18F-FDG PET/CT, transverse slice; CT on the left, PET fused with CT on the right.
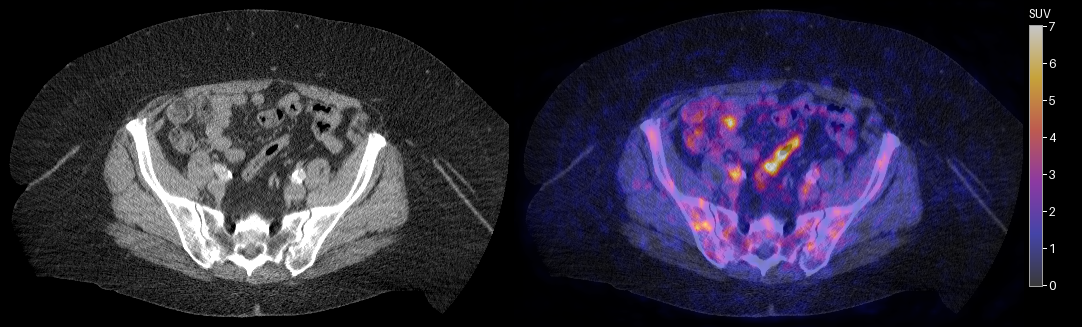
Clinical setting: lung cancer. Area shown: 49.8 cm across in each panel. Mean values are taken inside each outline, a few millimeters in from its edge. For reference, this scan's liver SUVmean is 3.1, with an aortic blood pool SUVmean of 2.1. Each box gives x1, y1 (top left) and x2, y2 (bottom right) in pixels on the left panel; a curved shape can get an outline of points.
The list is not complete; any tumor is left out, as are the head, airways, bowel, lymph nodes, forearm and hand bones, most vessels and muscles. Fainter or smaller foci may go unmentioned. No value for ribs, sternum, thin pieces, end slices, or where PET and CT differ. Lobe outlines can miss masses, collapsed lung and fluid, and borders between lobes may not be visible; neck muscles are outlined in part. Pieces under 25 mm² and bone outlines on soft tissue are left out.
The slice passes through the pelvis.
Structures:
- Left iliac artery: x1=293 y1=169 x2=305 y2=179
- Right iliac artery: x1=213 y1=163 x2=226 y2=176
- Left iliac vein: x1=287 y1=184 x2=305 y2=200; SUVmean about 2.6, below the liver
- Right iliac vein: x1=209 y1=178 x2=221 y2=193
- Left deep back muscles: x1=256 y1=266 x2=283 y2=282; SUVmean about 0.9
- Right deep back muscles: x1=216 y1=263 x2=245 y2=279; SUVmean about 1.1
- Left gluteus maximus: x1=313 y1=235 x2=391 y2=273; SUVmean about 0.6
- Right gluteus maximus: outline 112,223 169,244 191,261 197,273 182,273 133,253 113,239 107,230; SUVmean about 0.6
- Left gluteus medius: outline 389,157 397,158 402,167 405,195 402,219 324,248 324,241 341,220 372,196; SUVmean about 1.1
- Right gluteus medius: x1=104 y1=149 x2=177 y2=239; SUVmean about 1.3
- Left gluteus minimus: outline 383,149 385,157 374,185 362,200 356,202 369,182 379,150
- Right gluteus minimus: outline 125,138 129,138 134,144 138,166 151,191 142,188 136,180 129,152 125,146
- Left iliopsoas: x1=306 y1=140 x2=368 y2=205; SUVmean about 1.6
- Right iliopsoas: x1=149 y1=140 x2=211 y2=197; SUVmean about 1.4
- Left ilium: outline 370,134 383,137 385,145 375,154 365,188 323,238 311,265 292,274 286,260 292,254 290,249 301,242 310,212 313,207 332,206 346,196 366,162; SUVmean about 2.3
- Right ilium: outline 136,118 144,118 152,168 161,185 197,206 200,233 211,258 209,266 196,262 184,248 169,210 142,174 135,138 127,128 127,124; SUVmean about 2.7
- Sacrum: x1=198 y1=206 x2=306 y2=276; SUVmean about 2.5
There is also increased uptake at x1=250 y1=138 x2=284 y2=174 (peak over SUV 7, where the scale ends), outside the named organs.